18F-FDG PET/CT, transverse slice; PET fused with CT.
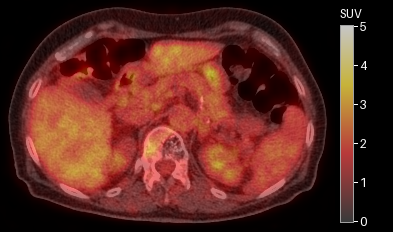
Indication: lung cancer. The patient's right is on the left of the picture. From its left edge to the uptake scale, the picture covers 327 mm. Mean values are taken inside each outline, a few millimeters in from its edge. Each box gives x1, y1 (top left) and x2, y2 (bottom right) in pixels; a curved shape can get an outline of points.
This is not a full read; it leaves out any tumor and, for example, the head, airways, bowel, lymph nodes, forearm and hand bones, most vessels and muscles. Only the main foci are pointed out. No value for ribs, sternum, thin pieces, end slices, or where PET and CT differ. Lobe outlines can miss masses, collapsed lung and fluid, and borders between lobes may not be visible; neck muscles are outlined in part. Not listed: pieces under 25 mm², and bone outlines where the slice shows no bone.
Abdomen.
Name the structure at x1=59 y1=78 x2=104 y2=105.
Gallbladder, SUVmean 1.4.
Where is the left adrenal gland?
At x1=199 y1=123 x2=210 y2=139.
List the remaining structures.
Vertebra: x1=142 y1=126 x2=189 y2=190; SUVmean 1.8
Portal and splenic vein: x1=188 y1=87 x2=196 y2=99
Right deep back muscles: x1=111 y1=184 x2=161 y2=208; SUVmean 1.0
Left ribs: x1=294 y1=77 x2=304 y2=94 and x1=307 y1=121 x2=313 y2=145 and x1=260 y1=178 x2=284 y2=196 and x1=213 y1=189 x2=226 y2=197
Stomach: x1=202 y1=61 x2=229 y2=93 and x1=128 y1=63 x2=156 y2=80; SUVmean 2.4
Right ribs: x1=56 y1=54 x2=61 y2=59 and x1=30 y1=78 x2=41 y2=97 and x1=26 y1=137 x2=38 y2=163 and x1=136 y1=160 x2=140 y2=169 and x1=60 y1=183 x2=85 y2=197 and x1=107 y1=187 x2=119 y2=196
Inferior vena cava: x1=117 y1=107 x2=153 y2=125; SUVmean 1.9
Right kidney: x1=111 y1=137 x2=135 y2=171
Pancreas: outline 179,72 199,75 213,92 226,97 234,115 249,114 261,118 263,131 243,134 232,126 214,125 205,114 205,100 190,86 171,85 147,102 137,97 139,90; SUVmean 2.1
Aorta: x1=168 y1=104 x2=195 y2=131; SUVmean 1.9
Spleen: x1=240 y1=107 x2=304 y2=191; SUVmean 2.0
Left deep back muscles: x1=173 y1=184 x2=224 y2=210; SUVmean 1.0
Left kidney: x1=199 y1=144 x2=241 y2=185; SUVmean 2.4
Liver: x1=30 y1=86 x2=110 y2=188 and x1=148 y1=40 x2=222 y2=74; SUVmean 2.5